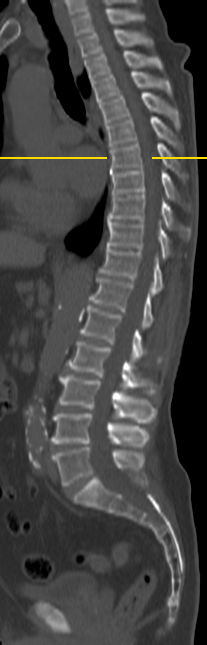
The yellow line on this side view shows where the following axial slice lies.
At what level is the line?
Level: T7.
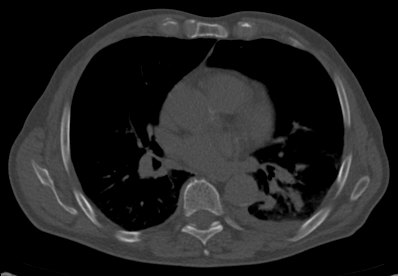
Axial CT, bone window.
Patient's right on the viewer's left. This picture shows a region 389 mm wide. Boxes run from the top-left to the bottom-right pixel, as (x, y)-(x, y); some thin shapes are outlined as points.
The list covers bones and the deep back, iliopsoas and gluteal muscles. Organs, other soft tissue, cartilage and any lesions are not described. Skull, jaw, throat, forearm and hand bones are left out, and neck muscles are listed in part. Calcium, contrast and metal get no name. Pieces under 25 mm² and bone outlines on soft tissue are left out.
| Structure | Location |
|---|---|
| T7 | (183, 179)-(221, 215) and (182, 225)-(222, 243) |
| left rib 5 | (336, 78)-(350, 127) |
| left rib 6 | (336, 155)-(350, 195) |
| left rib 7 | outline (325, 209) (328, 210) (327, 214) (312, 231) (298, 240) (288, 240) (297, 234) (308, 219) |
| left rib 8 | (225, 217)-(240, 228) |
| right rib 5 | (62, 107)-(68, 174) |
| right rib 6 | (75, 192)-(101, 226) |
| right rib 7 | (117, 232)-(141, 241) |
| sternum | (190, 22)-(227, 37) |
| left scapula | (350, 177)-(368, 199) |
| right scapula | outline (33, 161) (47, 170) (59, 199) (73, 208) (76, 213) (63, 207) (53, 191) (40, 181) (32, 166) |
| left paraspinal muscles | (211, 233)-(253, 254) |
| right paraspinal muscles | (156, 235)-(199, 254) |